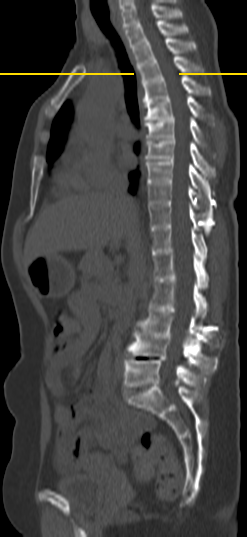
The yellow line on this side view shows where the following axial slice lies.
The line runs through the body of T4.
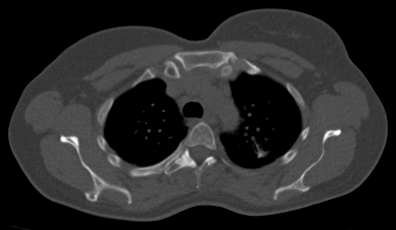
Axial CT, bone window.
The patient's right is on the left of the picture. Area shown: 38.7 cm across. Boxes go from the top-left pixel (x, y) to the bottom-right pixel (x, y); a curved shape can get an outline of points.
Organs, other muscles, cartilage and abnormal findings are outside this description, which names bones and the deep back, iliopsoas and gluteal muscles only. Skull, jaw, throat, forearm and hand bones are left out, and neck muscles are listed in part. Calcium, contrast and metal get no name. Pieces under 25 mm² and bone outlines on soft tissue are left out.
[{"structure": "T4 vertebra", "location": "(185, 122) to (215, 148) and (196, 167) to (201, 186) and (207, 159) to (215, 165)"}, {"structure": "part of T5", "location": "(165, 150) to (195, 174) and (205, 156) to (213, 162)"}, {"structure": "left 1st rib", "location": "(252, 66) to (259, 74)"}, {"structure": "left 2nd rib", "location": "(286, 83) to (304, 106)"}, {"structure": "left 3rd rib", "location": "(301, 127) to (307, 140)"}, {"structure": "left 4th rib", "location": "(282, 150) to (295, 163)"}, {"structure": "right 1st rib", "location": "(132, 69) to (153, 86)"}, {"structure": "right 2nd rib", "location": "(97, 99) to (112, 125)"}, {"structure": "right 3rd rib", "location": "(97, 136) to (106, 151)"}, {"structure": "right 4th rib", "location": "(108, 155) to (119, 166)"}, {"structure": "right 5th rib", "location": "outline (181, 144) (183, 144) (181, 153) (162, 171) (144, 175) (131, 174) (131, 170) (160, 163)"}, {"structure": "sternum", "location": "(173, 50) to (232, 70)"}, {"structure": "left clavicle", "location": "(219, 64) to (233, 75)"}, {"structure": "right clavicle", "location": "(164, 59) to (180, 77)"}, {"structure": "left scapula", "location": "outline (330, 129) (339, 129) (340, 133) (325, 141) (321, 158) (304, 175) (303, 182) (308, 189) (287, 189) (274, 198) (277, 188) (296, 180) (317, 160) (322, 151) (323, 135)"}, {"structure": "right scapula", "location": "outline (62, 135) (76, 136) (84, 162) (110, 184) (125, 188) (131, 196) (130, 202) (123, 193) (112, 189) (103, 190) (95, 200) (89, 199) (85, 193) (93, 187) (91, 176) (75, 148) (60, 140)"}, {"structure": "left deep back muscles", "location": "(204, 166) to (232, 186)"}, {"structure": "right deep back muscles", "location": "(164, 169) to (193, 189)"}]